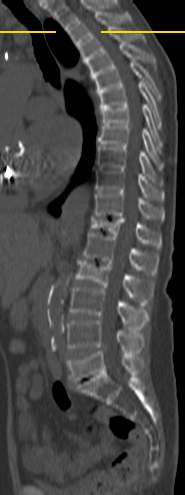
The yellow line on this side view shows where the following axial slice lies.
The line crosses the T2 vertebral body.
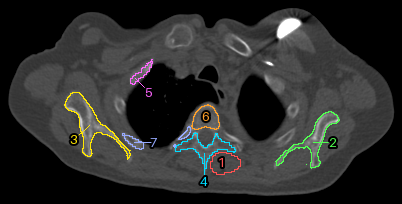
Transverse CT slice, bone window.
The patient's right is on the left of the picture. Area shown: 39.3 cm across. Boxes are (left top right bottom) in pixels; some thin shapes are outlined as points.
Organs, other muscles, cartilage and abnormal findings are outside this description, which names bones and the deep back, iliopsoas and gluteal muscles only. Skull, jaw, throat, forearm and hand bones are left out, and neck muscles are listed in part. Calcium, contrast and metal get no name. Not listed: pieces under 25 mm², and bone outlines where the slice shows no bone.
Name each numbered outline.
1: left deep back muscles
2: left scapula
3: right scapula
4: T3 vertebra
5: right rib
6: T2 vertebra
7: right rib
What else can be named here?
Left clavicle: (225 35 251 56)
Right clavicle: (164 25 192 47)
Right deep back muscles: (172 150 201 174)
Right rib: (115 98 124 114)
Left ribs: (265 76 283 92) and (287 104 298 117) and (276 129 294 146) and (222 130 241 148)